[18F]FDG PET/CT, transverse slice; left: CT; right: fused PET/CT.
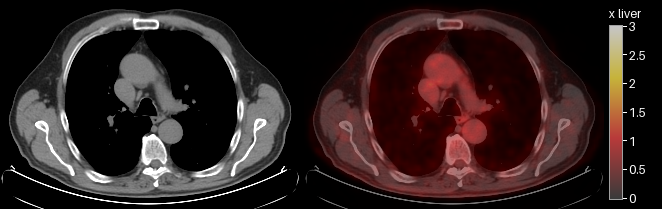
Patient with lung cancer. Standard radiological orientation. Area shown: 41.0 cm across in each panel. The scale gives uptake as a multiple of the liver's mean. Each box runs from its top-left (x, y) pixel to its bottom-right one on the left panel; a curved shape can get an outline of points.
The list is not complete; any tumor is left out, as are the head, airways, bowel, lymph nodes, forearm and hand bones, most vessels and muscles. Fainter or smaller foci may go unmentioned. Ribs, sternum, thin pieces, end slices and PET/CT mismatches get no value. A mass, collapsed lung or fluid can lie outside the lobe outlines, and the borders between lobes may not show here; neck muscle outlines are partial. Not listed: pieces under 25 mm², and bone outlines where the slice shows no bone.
The slice passes through the chest.
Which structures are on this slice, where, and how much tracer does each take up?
The left lower lobe is at (170, 131) to (226, 170), mean uptake 0.3 times the liver's. Right lower lobe at (124, 150) to (138, 172) and (143, 118) to (150, 134). The left upper lobe is at (145, 30) to (236, 147), mean uptake 0.2 times the liver's. Right upper lobe (66, 31) to (147, 175): mean uptake 0.3 times the liver's. Aorta, (121, 54) to (156, 84) and (158, 119) to (182, 143), mean uptake 0.8 times the liver's. Left deep back muscles (160, 175) to (182, 186): mean uptake 0.4 times the liver's. Right deep back muscles (129, 176) to (152, 188): mean uptake 0.4 times the liver's. Left scapula: outline (256, 119) (263, 119) (265, 123) (255, 132) (255, 140) (252, 147) (247, 155) (235, 166) (232, 175) (231, 172) (234, 164) (245, 155) (254, 140) (253, 129). Right scapula: outline (38, 121) (43, 121) (47, 124) (47, 138) (53, 150) (65, 163) (71, 166) (73, 174) (50, 149) (46, 140) (46, 133) (35, 124). The sternum is at (134, 18) to (158, 29). Vertebrae (parts of two levels), (142, 136) to (166, 164) and (143, 167) to (173, 178) and (154, 181) to (157, 186), mean uptake 0.8 times the liver's. Right ribs: outline (98, 31) (100, 32) (92, 36) (79, 48) (69, 66) (64, 80) (66, 66) (77, 45) (83, 39) and (61, 113) to (68, 131) and (68, 142) to (79, 159) and (88, 171) to (109, 182). Left ribs: (223, 55) to (236, 80) and (237, 101) to (242, 120) and (230, 132) to (239, 152) and (193, 165) to (221, 176).